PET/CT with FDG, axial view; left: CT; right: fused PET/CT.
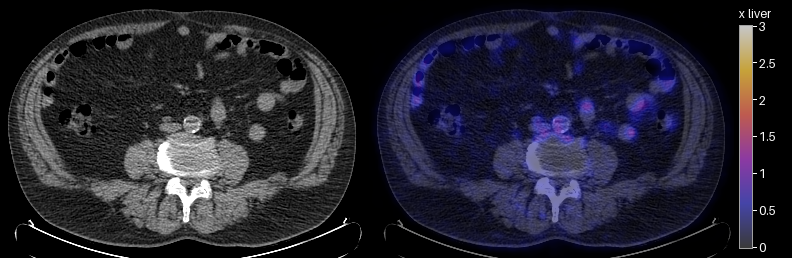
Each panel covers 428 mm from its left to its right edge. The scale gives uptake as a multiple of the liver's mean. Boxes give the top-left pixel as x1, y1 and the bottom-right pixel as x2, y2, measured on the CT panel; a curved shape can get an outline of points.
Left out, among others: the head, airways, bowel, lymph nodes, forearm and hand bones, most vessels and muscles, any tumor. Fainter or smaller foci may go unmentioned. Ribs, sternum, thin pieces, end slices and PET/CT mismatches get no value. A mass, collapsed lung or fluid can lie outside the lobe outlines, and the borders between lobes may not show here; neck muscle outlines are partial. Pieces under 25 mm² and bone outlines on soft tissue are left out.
Abdomen.
Structures:
Aorta: x1=183 y1=116 x2=200 y2=131; about 0.7 x liver
IVC: x1=160 y1=122 x2=180 y2=131
Left paraspinal muscles: x1=193 y1=192 x2=246 y2=231; about 0.2 x liver
Right paraspinal muscles: x1=124 y1=192 x2=179 y2=231; about 0.3 x liver
Left psoas muscle: x1=219 y1=142 x2=246 y2=181; about 0.2 x liver
Right psoas muscle: x1=125 y1=141 x2=155 y2=177; about 0.2 x liver
Vertebrae (parts of two levels): x1=158 y1=144 x2=173 y2=172 and x1=166 y1=178 x2=178 y2=193 and x1=201 y1=181 x2=211 y2=197 and outline 178,183 184,188 188,197 195,188 201,187 205,192 205,196 196,197 189,204 187,221 183,220 184,206 180,197 172,192 173,186